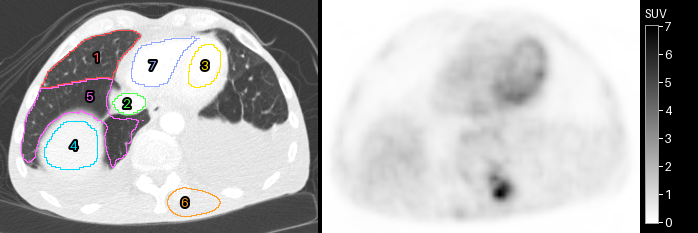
18F-FDG PET/CT, axial slice (lung window); left: CT; right: PET, darker meaning more uptake.
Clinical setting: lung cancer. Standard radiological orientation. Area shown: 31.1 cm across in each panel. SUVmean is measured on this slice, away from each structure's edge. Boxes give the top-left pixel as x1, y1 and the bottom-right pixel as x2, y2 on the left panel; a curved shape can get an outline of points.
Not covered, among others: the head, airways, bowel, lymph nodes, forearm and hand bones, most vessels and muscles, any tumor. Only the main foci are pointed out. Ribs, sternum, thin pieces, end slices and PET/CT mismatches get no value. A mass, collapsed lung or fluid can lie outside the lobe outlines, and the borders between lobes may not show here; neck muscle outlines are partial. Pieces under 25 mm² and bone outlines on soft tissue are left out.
Lower chest and upper abdomen.
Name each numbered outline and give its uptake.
1: right middle lobe, SUVmean 0.2, well below the liver
2: inferior vena cava, SUVmean 1.1, below the liver
3: left ventricle, SUVmean 1.9, above the liver
4: liver, SUVmean 1.4
5: right lower lobe, SUVmean 0.3, well below the liver
6: left deep back muscles, SUVmean 0.9 away from the focus
7: right ventricle, SUVmean 1.4, similar to the liver
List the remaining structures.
Left lower lobe: x1=211 y1=62 x2=287 y2=131; SUVmean 0.2, well below the liver
Left upper lobe: outline 212,28 230,31 241,44 265,61 251,64 230,78 229,52 219,35 206,30; SUVmean 0.3, well below the liver
Myocardium: x1=168 y1=36 x2=228 y2=103; SUVmean 2.4, above the liver
Aorta: x1=160 y1=111 x2=183 y2=134; SUVmean 1.3, similar to the liver
Right deep back muscles: x1=106 y1=195 x2=154 y2=216; SUVmean 0.8
Vertebrae (parts of two levels): x1=152 y1=131 x2=163 y2=137 and x1=168 y1=173 x2=179 y2=181 and x1=138 y1=176 x2=150 y2=183 and outline 175,181 177,181 176,187 163,196 165,208 163,212 155,212 157,198 150,192 141,191 137,186 137,184 145,184 159,188
Right ribs: x1=55 y1=39 x2=76 y2=61 and x1=26 y1=87 x2=37 y2=107 and x1=15 y1=125 x2=22 y2=141 and x1=17 y1=158 x2=25 y2=177 and x1=41 y1=192 x2=60 y2=206 and x1=81 y1=204 x2=100 y2=212
Left ribs: x1=239 y1=31 x2=260 y2=54 and x1=280 y1=79 x2=291 y2=97 and x1=289 y1=113 x2=297 y2=127 and x1=289 y1=144 x2=296 y2=161 and x1=263 y1=172 x2=279 y2=189 and x1=221 y1=188 x2=240 y2=197
There is a focus of increased uptake at the edge of the left deep back muscles (peak above SUV 7, the top of the scale), at x1=172 y1=182 x2=187 y2=198. At the edge of a vertebra, degenerative change or muscle can take up FDG; infection, inflammation or a tumor can look the same.